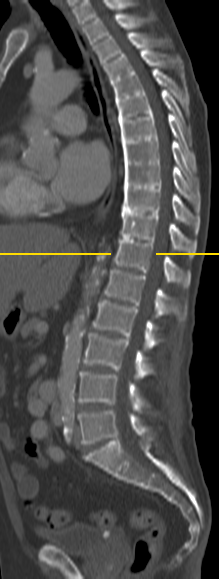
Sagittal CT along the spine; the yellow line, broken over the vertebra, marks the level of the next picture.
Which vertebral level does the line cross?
The slice is at T12.
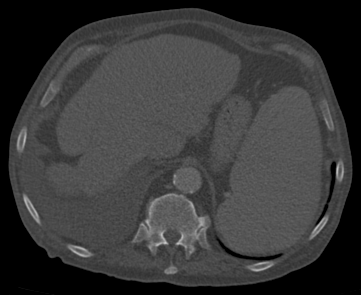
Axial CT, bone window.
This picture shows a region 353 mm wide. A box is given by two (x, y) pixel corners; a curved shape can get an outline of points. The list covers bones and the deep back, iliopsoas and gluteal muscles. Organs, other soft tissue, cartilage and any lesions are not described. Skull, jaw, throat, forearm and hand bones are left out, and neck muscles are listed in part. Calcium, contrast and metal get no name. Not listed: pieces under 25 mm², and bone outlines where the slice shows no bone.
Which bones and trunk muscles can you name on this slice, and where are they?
On this slice:
- Part of T11: (165, 265)-(176, 274)
- T12 vertebra: (146, 193)-(201, 257)
- Left 8th rib: (320, 99)-(333, 129)
- Left 9th rib: (336, 159)-(342, 180)
- Left 10th rib: (310, 215)-(329, 238)
- Left 11th rib: (248, 261)-(276, 270)
- Left 12th rib: (197, 229)-(208, 247)
- Right 8th rib: (42, 84)-(55, 106)
- Right 9th rib: (17, 127)-(27, 150)
- Right 10th rib: (23, 193)-(39, 223)
- Right 11th rib: (66, 244)-(90, 257)
- Right 12th rib: (134, 223)-(147, 241)
- Left deep back muscles: (179, 253)-(230, 274)
- Right deep back muscles: (112, 248)-(164, 269)